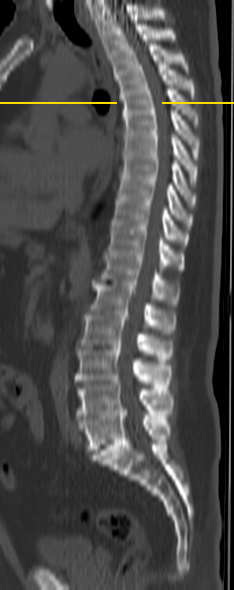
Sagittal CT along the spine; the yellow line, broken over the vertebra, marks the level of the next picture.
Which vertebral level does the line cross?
The line crosses the T5 vertebral body.
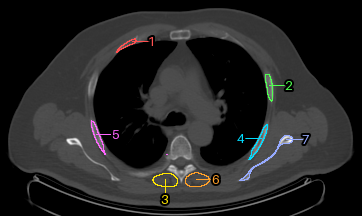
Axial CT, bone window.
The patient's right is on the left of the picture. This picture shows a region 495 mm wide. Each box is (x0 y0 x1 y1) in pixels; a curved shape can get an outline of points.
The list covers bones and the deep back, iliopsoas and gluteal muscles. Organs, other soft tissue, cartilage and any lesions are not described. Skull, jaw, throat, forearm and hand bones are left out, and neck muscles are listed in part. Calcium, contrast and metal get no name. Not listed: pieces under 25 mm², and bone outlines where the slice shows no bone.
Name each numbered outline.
1: right 3rd rib
2: left 4th rib
3: right deep back muscles
4: left 5th rib
5: right 5th rib
6: left deep back muscles
7: left scapula
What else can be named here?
T5 vertebra: (169 135 191 160) and outline 192,166 195,168 188,172 181,181 173,172 167,169 170,167 177,170 184,170
Part of T6: (186 165 192 167)
Left 3rd rib: (225 35 242 46)
Right 4th rib: (88 73 96 97)
Right 6th rib: (130 168 159 176) and (162 163 166 167)
Sternum: (170 29 190 39)
Right scapula: outline 73,137 80,141 84,151 89,157 105,166 118,180 113,180 109,172 102,165 90,160 78,145 69,144 66,140 67,138